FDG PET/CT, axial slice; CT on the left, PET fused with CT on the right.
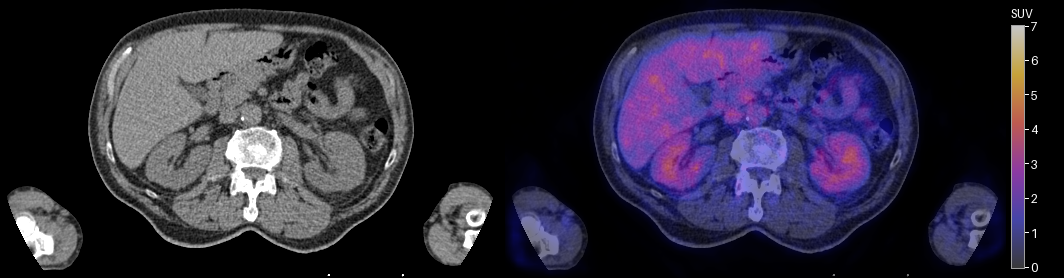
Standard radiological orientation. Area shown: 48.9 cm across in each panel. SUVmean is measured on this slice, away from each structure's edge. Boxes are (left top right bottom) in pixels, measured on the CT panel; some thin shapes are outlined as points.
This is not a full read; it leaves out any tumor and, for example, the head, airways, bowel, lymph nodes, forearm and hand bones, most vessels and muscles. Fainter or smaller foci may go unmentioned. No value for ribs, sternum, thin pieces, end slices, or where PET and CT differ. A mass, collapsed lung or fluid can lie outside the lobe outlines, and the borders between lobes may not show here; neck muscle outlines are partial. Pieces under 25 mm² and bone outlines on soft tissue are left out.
Abdomen.
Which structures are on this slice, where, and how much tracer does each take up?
Gallbladder: (189 87 201 97). Left kidney, (305 132 365 191), mean SUV 2.8. The right kidney is at (146 133 210 187), mean SUV 2.8. The liver is at (112 30 282 167), mean SUV 2.4. Pancreas (220 68 273 107): mean SUV 2.1. Stomach with its contents (229 44 296 75): mean SUV 1.6. Aorta (240 104 261 124): mean SUV 2.1. The IVC is at (220 108 237 123). Left paraspinal muscles (260 188 325 235): mean SUV 0.8. The right paraspinal muscles are at (177 187 242 226), mean SUV 0.9. The left psoas muscle is at (283 138 299 177), mean SUV 0.7. The right psoas muscle is at (208 139 224 172), mean SUV 0.9. Vertebrae (parts of two levels), (226 127 281 194) and (266 173 276 194) and (238 179 267 220), mean SUV 1.4. The right ribs are at (106 142 113 160) and (146 190 156 197). Left rib: (386 150 394 166).